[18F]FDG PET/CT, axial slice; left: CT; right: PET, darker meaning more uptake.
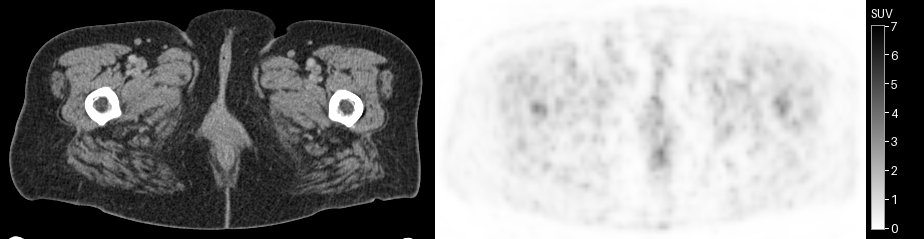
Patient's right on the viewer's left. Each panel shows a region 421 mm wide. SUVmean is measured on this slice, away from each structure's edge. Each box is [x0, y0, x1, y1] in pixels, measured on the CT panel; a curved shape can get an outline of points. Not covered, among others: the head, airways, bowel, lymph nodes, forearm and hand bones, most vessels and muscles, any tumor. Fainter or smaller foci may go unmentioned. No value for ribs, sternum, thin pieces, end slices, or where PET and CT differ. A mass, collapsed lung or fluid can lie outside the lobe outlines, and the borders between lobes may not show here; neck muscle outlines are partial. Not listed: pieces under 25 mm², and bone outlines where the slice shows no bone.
Upper thighs.
Structures:
Left gluteus maximus: [304, 146, 374, 188]; SUVmean about 0.6
Right gluteus maximus: [73, 140, 177, 191]; SUVmean about 0.7
Left femur: [328, 90, 362, 126]; SUVmean about 1.6
Right femur: [85, 87, 121, 124]; SUVmean about 1.6